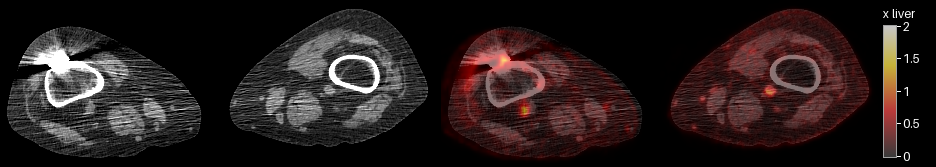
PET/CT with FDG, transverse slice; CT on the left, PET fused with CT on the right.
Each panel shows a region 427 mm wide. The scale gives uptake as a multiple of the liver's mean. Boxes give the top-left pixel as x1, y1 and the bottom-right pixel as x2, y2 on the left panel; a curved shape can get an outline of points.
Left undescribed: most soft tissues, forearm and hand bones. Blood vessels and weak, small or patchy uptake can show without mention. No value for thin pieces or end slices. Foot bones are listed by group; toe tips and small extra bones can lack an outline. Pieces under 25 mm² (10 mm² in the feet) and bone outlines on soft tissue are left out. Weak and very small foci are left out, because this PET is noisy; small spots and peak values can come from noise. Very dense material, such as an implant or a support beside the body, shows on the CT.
Thighs.
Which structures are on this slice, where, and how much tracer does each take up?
| Structure | Location | Uptake |
|---|---|---|
| left femur | x1=328 y1=55 x2=378 y2=93 | mean uptake 0.1 times the liver's |
| right femur | x1=38 y1=51 x2=103 y2=106 | mean uptake 0.2 times the liver's |
A focus of increased uptake lies in the right thigh, at x1=80 y1=106 x2=86 y2=115; peak uptake 1.4 times the liver's mean. A blood vessel, other physiologic uptake, inflammation or a lesion can look like this.